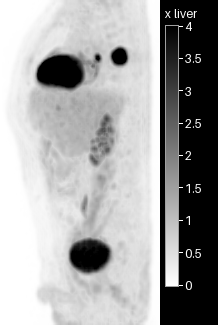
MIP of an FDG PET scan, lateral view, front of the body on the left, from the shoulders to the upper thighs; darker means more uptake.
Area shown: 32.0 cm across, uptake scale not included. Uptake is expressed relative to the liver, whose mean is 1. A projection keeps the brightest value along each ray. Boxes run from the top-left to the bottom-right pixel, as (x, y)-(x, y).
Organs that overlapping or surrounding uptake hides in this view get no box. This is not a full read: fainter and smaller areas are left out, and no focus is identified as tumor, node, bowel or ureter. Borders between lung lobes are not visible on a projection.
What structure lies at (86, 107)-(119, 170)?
Kidney region, peak uptake 2.9 times the liver's mean.
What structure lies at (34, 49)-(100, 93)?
Heart, peak above 4 times the liver's mean, the top of the scale.
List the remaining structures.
Liver: (23, 80)-(127, 160); projected value about 1.1 x the liver's mean
Urinary bladder: (67, 237)-(112, 275); peak above 4 times the liver's mean, the top of the scale
A focus of increased uptake lies at the level of the chest, at (109, 48)-(128, 67); peak above 4 times the liver's mean, the top of the scale. A focus of increased uptake lies at the level of the chest, at (93, 52)-(102, 63); peak above 4 times the liver's mean, the top of the scale. Focal uptake at the level of the chest, at (90, 63)-(95, 68): peak uptake 2.3 times the liver's mean.